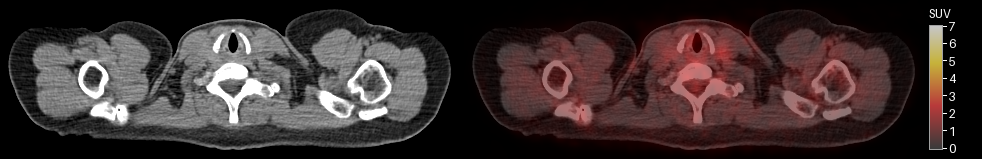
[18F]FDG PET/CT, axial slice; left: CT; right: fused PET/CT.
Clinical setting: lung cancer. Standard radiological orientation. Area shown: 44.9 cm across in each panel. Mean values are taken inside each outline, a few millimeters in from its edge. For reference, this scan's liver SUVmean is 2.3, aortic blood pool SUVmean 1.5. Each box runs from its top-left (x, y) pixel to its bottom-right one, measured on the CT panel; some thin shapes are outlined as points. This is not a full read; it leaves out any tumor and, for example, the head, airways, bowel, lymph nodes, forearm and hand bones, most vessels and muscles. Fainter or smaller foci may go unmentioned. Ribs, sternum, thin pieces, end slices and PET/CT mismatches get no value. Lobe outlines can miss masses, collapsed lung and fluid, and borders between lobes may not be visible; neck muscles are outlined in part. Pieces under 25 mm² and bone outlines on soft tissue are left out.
Level of the lower cervical spine.
[{"structure": "left paraspinal muscles (part)", "location": "(240, 98) to (268, 123)", "uptake": "mean SUV 0.7"}, {"structure": "right paraspinal muscles (part)", "location": "(196, 96) to (225, 120)", "uptake": "mean SUV 0.8"}, {"structure": "left clavicle", "location": "(320, 92) to (353, 116)", "uptake": "mean SUV 1.0"}, {"structure": "right clavicle", "location": "(116, 106) to (126, 120)"}, {"structure": "left humerus", "location": "(348, 60) to (390, 105)", "uptake": "mean SUV 0.9"}, {"structure": "right humerus", "location": "(78, 60) to (107, 98)", "uptake": "mean SUV 1.0"}, {"structure": "left scapula", "location": "(358, 104) to (385, 119)"}, {"structure": "right scapula", "location": "(92, 100) to (116, 118)", "uptake": "mean SUV 1.1"}, {"structure": "vertebrae (parts of two levels)", "location": "outline (228, 62) (246, 69) (244, 77) (224, 78) (216, 83) (228, 95) (233, 98) (248, 81) (255, 88) (239, 101) (236, 124) (229, 121) (227, 102) (195, 81) and (249, 81) to (272, 97)", "uptake": "mean SUV 1.5"}]